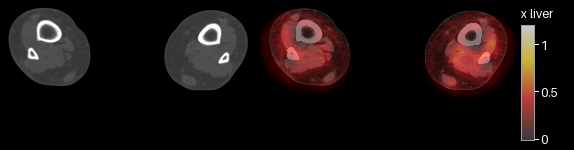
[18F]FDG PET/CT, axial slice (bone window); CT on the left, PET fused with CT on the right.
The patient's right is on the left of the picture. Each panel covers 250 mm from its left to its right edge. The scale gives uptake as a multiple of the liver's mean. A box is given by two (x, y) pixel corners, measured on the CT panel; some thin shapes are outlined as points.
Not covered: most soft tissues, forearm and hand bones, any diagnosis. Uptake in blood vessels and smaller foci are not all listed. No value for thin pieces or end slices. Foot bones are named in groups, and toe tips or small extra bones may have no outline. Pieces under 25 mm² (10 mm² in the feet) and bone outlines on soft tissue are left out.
The slice passes through the lower legs.
[{"structure": "left fibula", "location": "(218, 52)-(229, 64)"}, {"structure": "right fibula", "location": "(27, 47)-(38, 60)"}, {"structure": "left tibia", "location": "(197, 23)-(221, 46)", "uptake": "mean uptake 0.1 times the liver's"}, {"structure": "right tibia", "location": "(36, 19)-(61, 43)", "uptake": "mean uptake 0.1 times the liver's"}]